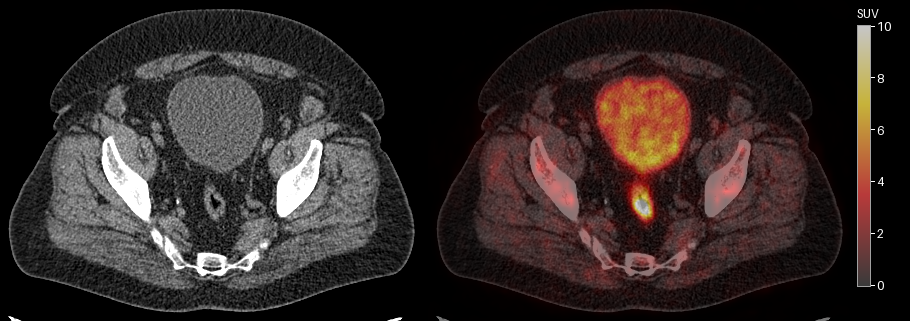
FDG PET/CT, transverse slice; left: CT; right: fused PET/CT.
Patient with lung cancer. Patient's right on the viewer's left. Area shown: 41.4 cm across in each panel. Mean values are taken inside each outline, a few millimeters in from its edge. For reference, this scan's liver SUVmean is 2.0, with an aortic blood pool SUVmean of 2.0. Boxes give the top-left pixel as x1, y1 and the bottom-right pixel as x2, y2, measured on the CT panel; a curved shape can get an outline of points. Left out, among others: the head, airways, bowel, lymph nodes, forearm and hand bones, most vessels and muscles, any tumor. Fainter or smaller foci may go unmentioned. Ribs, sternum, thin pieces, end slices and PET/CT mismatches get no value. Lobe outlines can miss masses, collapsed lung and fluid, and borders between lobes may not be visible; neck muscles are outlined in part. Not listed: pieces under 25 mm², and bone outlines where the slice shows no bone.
Pelvic level.
Urinary bladder, x1=170 y1=80 x2=261 y2=174, peak SUV 7.6 in this picture. Left iliac artery: x1=265 y1=137 x2=273 y2=147. Right iliac artery: x1=151 y1=122 x2=160 y2=130. Left iliac vein: x1=261 y1=140 x2=269 y2=152. The right iliac vein is at x1=153 y1=133 x2=164 y2=146. Left gluteus maximus, x1=251 y1=228 x2=367 y2=283, SUVmean 0.6. The right gluteus maximus is at x1=47 y1=217 x2=173 y2=284, SUVmean 0.7. Left gluteus medius x1=293 y1=150 x2=375 y2=230: SUVmean 0.8. The right gluteus medius is at x1=53 y1=140 x2=130 y2=227, SUVmean 1.0. Left gluteus minimus, outline 328,145 341,150 337,178 323,199 307,209 305,203 324,175, SUVmean 0.8. Right gluteus minimus outline 85,137 95,140 101,172 123,200 124,209 110,204 88,178 82,155: SUVmean 0.8. Left iliopsoas x1=268 y1=122 x2=326 y2=173: SUVmean 0.7. Right iliopsoas x1=101 y1=120 x2=153 y2=175: SUVmean 0.9. Left ilium, x1=278 y1=139 x2=321 y2=216, SUVmean 1.6. Right ilium x1=102 y1=137 x2=149 y2=219 and x1=151 y1=230 x2=161 y2=244: SUVmean 2.0. Sacrum, outline 167,239 183,261 190,265 196,264 199,253 220,254 226,257 228,264 235,264 251,251 257,250 258,258 247,270 230,267 221,275 212,272 201,275 192,266 174,267 173,260 165,252, SUVmean 1.3.
There is also increased uptake at x1=203 y1=186 x2=224 y2=220 (peak above SUV 10, the top of the scale).